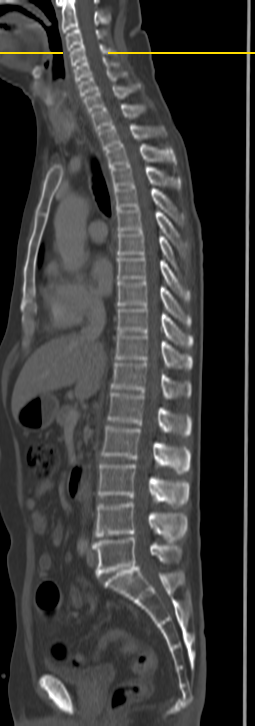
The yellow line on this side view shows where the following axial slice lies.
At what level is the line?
Level: C4.
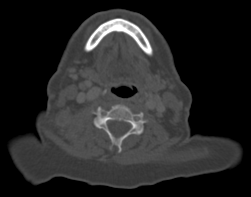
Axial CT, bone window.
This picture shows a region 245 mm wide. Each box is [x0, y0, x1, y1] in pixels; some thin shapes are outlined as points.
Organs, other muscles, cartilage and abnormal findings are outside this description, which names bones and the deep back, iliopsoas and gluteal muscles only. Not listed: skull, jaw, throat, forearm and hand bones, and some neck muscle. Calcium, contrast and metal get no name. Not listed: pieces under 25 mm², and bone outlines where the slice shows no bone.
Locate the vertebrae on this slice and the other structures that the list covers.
C4 vertebra: outline 114,105 124,105 134,115 141,112 145,121 139,134 126,135 122,139 119,152 116,144 110,149 113,144 110,135 94,124 97,115 93,112 97,108 104,110 101,112 104,116